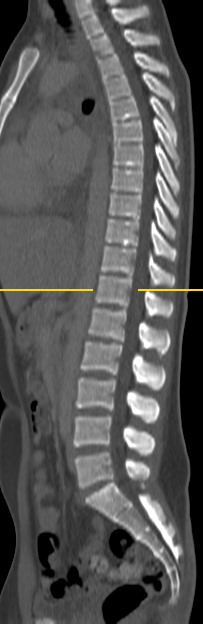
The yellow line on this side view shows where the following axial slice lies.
The slice is at T12.
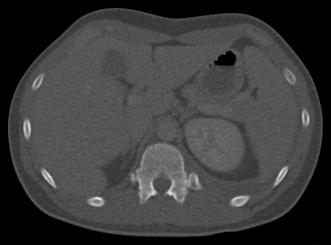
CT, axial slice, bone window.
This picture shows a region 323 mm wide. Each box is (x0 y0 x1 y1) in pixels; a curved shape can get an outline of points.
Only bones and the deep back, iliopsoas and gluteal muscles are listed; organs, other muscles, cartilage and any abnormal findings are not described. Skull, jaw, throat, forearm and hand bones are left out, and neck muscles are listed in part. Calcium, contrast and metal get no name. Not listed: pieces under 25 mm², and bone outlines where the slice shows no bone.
Anatomy:
T12 vertebra: (136 143 187 203)
Left 8th rib: (284 67 295 83)
Left 9th rib: (302 109 309 125)
Left 10th rib: (274 166 287 185)
Left 11th rib: (231 195 249 205)
Left 12th rib: (188 173 203 189)
Right 8th rib: (33 73 44 89)
Right 9th rib: (24 118 30 139)
Right 10th rib: (40 167 55 186)
Right 11th rib: (87 197 103 205)
Right 12th rib: (131 173 135 183)
Left deep back muscles: (168 193 230 223)
Right deep back muscles: (101 193 158 222)